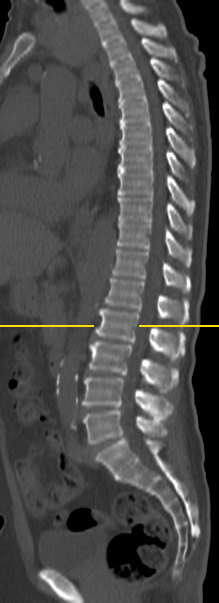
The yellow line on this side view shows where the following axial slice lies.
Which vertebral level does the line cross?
The slice is at L2.
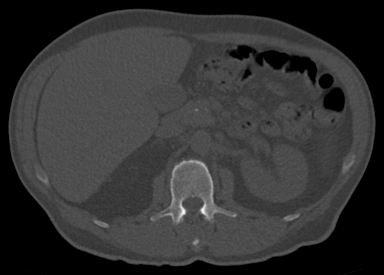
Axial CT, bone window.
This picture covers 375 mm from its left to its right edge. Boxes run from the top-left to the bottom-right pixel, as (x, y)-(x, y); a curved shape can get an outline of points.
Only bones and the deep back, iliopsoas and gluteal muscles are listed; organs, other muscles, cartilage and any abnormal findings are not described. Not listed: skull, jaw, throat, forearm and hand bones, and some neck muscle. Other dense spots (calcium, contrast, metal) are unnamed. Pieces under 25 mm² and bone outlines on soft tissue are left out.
Anatomy:
- L2 vertebra: (151, 159)-(236, 222)
- Left 11th rib: (342, 160)-(352, 170)
- Left 12th rib: (284, 214)-(300, 219)
- Right 11th rib: (37, 176)-(47, 184)
- Right 12th rib: (93, 219)-(107, 227)
- Left deep back muscles: (204, 216)-(276, 252)
- Right deep back muscles: (114, 220)-(190, 253)
- Left psoas: (219, 168)-(232, 199)
- Right psoas: (153, 176)-(164, 201)